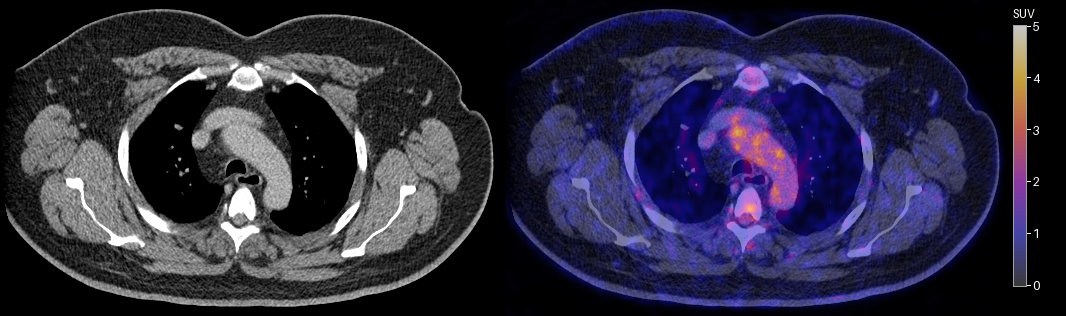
PET/CT with FDG, transverse slice; left: CT; right: fused PET/CT.
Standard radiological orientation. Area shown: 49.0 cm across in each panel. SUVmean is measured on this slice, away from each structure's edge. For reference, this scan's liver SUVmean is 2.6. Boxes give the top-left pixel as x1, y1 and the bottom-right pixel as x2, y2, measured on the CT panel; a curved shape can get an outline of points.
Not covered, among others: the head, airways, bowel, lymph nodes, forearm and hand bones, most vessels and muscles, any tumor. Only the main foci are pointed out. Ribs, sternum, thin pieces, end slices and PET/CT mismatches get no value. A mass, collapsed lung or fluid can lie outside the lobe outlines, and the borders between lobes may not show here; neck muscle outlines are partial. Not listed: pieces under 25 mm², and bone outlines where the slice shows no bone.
The slice passes through the chest.
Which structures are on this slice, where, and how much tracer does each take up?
| Structure | Location | Uptake |
|---|---|---|
| lower lobe of the left lung | x1=271 y1=213 x2=320 y2=234 | - |
| upper lobe of the left lung | x1=268 y1=84 x2=356 y2=224 | mean SUV 0.7, well below the liver |
| upper lobe of the right lung | x1=129 y1=82 x2=222 y2=221 | mean SUV 0.8, well below the liver |
| aorta | x1=223 y1=122 x2=291 y2=209 | mean SUV 2.2, below the liver |
| left paraspinal muscles | x1=243 y1=235 x2=276 y2=261 | mean SUV 0.8 |
| right paraspinal muscles | x1=197 y1=230 x2=233 y2=260 | mean SUV 0.9 |
| left scapula | outline 404,185 413,186 414,191 404,197 401,209 397,215 386,227 376,233 366,243 362,254 343,255 342,252 345,249 358,247 373,233 386,225 399,206 400,188 | - |
| right scapula | outline 68,178 81,179 85,203 101,224 118,236 135,235 142,243 110,243 109,234 83,205 81,193 67,184 | - |
| sternum | x1=229 y1=65 x2=261 y2=91 | - |
| vertebra | x1=229 y1=189 x2=254 y2=220 and outline 223,222 228,222 232,227 240,230 254,225 259,231 246,235 240,241 237,249 234,238 221,228 | mean SUV 2.0 |
| right ribs | x1=166 y1=70 x2=200 y2=94 and x1=118 y1=132 x2=130 y2=184 and x1=140 y1=209 x2=170 y2=232 | - |
| left ribs | x1=288 y1=73 x2=317 y2=94 and x1=355 y1=130 x2=365 y2=171 and x1=331 y1=202 x2=357 y2=234 | - |